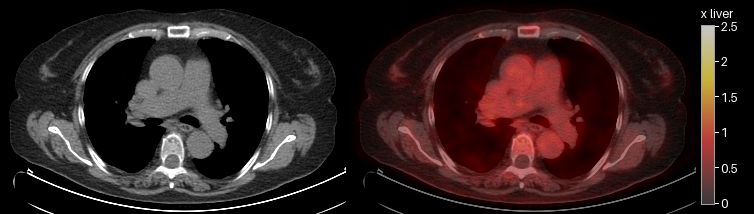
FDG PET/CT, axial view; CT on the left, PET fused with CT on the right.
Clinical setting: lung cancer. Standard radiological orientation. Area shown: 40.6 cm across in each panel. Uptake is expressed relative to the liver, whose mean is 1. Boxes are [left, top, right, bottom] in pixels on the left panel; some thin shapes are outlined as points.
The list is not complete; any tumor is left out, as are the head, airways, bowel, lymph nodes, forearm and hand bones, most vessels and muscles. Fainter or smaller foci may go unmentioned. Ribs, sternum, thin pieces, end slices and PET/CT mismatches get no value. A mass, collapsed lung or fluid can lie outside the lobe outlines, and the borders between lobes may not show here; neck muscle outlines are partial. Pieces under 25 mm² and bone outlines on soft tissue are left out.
Thoracic level.
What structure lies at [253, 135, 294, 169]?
Left scapula.
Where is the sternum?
At [167, 26, 189, 37].
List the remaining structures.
Right scapula: [49, 127, 92, 165]
Left ribs: [267, 76, 273, 96] and [266, 115, 271, 132] and [235, 152, 258, 179]
Left upper lobe: [199, 40, 267, 153]; mean uptake 0.2 times the liver's
Right lower lobe: [104, 127, 163, 172]; mean uptake 0.4 times the liver's
Right upper lobe: [84, 37, 153, 159]; mean uptake 0.3 times the liver's
Right ribs: [83, 63, 92, 80] and [79, 108, 83, 125] and [89, 148, 107, 173]
Aorta: [149, 56, 181, 89] and [186, 131, 212, 158]; mean uptake 0.8 times the liver's
Pulmonary artery: [139, 61, 221, 136]; mean uptake 0.8 times the liver's
Vertebra: outline 171,134 177,135 183,146 180,166 193,175 178,173 169,177 159,170 153,172 160,166 175,169 180,165 176,154 168,154 163,161 161,158 162,141; mean uptake 0.9 times the liver's
Left lower lobe: [194, 145, 250, 178]; mean uptake 0.3 times the liver's
Left deep back muscles: [175, 175, 201, 189]
Right deep back muscles: [140, 173, 167, 187]; mean uptake 0.5 times the liver's